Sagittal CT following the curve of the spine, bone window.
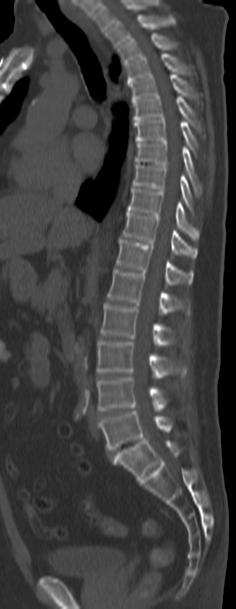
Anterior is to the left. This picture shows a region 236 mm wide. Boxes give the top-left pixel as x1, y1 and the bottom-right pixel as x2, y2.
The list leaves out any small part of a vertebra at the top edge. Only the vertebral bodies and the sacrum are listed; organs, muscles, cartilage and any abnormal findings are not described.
The vertebral bodies shown are:
- C7: x1=82 y1=0 x2=98 y2=13 (only partly shown)
- T1: x1=96 y1=10 x2=112 y2=28
- T2: x1=108 y1=25 x2=128 y2=44
- T3: x1=119 y1=42 x2=138 y2=59
- T4: x1=127 y1=60 x2=148 y2=79
- T5: x1=131 y1=78 x2=155 y2=97
- T6: x1=136 y1=99 x2=162 y2=119
- T7: x1=137 y1=120 x2=165 y2=140
- T8: x1=138 y1=144 x2=166 y2=164
- T9: x1=136 y1=166 x2=165 y2=188
- T10: x1=131 y1=192 x2=162 y2=214
- T11: x1=125 y1=216 x2=158 y2=239
- T12: x1=117 y1=240 x2=151 y2=269
- L1: x1=109 y1=272 x2=143 y2=301
- L2: x1=102 y1=306 x2=136 y2=335
- L3: x1=98 y1=342 x2=133 y2=371
- L4: x1=98 y1=378 x2=135 y2=409
- L5: x1=100 y1=412 x2=141 y2=448
- Sacrum and coccyx: x1=112 y1=438 x2=214 y2=599